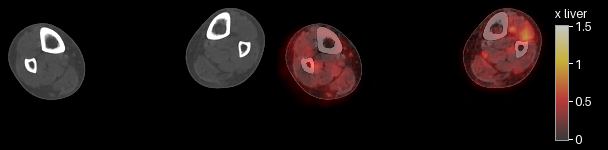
[18F]FDG PET/CT, transverse slice (bone window); CT on the left, PET fused with CT on the right.
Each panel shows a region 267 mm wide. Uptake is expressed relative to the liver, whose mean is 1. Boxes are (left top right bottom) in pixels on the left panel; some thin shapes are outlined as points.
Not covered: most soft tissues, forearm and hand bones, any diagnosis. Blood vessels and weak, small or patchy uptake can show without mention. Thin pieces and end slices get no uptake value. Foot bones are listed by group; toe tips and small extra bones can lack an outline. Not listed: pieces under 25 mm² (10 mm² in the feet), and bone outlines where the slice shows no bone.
The slice passes through the lower legs.
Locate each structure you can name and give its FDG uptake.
Left fibula: (239 40 250 57). Right fibula at (24 57 37 72). Left tibia, (207 10 232 40), about 0.2 x liver. The right tibia is at (39 26 64 54), about 0.2 x liver.